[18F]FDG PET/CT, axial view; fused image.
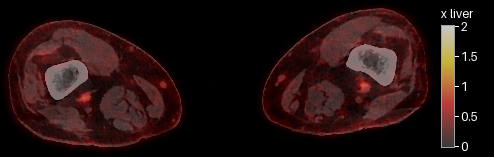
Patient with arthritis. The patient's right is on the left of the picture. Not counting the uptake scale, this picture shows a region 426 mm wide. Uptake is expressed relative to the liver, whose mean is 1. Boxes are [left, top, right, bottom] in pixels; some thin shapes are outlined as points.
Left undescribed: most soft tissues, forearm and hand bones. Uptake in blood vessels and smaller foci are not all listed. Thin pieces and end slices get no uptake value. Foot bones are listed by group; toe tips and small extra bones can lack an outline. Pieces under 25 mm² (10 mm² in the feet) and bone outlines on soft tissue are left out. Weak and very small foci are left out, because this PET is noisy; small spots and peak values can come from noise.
Thighs.
Left femur, [346, 44, 397, 84], about 0.1 x liver. Right femur, [45, 59, 87, 98], about 0.1 x liver.